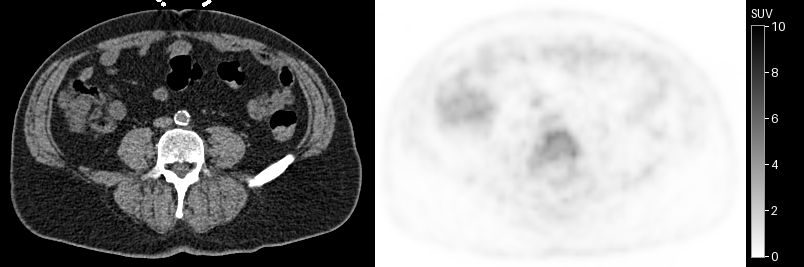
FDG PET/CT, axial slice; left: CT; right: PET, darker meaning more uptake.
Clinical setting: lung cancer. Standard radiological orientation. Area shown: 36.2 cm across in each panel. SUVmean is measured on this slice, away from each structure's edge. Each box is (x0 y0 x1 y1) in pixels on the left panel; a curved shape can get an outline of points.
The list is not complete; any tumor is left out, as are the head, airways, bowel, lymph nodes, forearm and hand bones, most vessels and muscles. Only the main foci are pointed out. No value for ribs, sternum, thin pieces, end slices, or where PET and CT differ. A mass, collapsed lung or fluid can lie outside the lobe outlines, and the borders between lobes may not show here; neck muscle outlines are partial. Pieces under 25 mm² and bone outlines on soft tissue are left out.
Lower abdomen, at the iliac crests.
[{"structure": "aorta", "location": "(175 110 189 123)"}, {"structure": "IVC", "location": "(155 116 171 126)"}, {"structure": "left paraspinal muscles", "location": "(187 181 246 228)", "uptake": "mean SUV 0.8"}, {"structure": "right paraspinal muscles", "location": "(116 182 174 228)", "uptake": "mean SUV 0.7"}, {"structure": "left psoas muscle", "location": "(210 127 243 166)", "uptake": "mean SUV 0.7"}, {"structure": "right psoas muscle", "location": "(121 129 152 168)", "uptake": "mean SUV 0.8"}, {"structure": "left iliac bone", "location": "outline 287,155 294,158 280,174 264,181 262,185 249,186 250,179", "uptake": "mean SUV 1.1"}, {"structure": "vertebra", "location": "(148 129 203 217)", "uptake": "mean SUV 3.2"}]